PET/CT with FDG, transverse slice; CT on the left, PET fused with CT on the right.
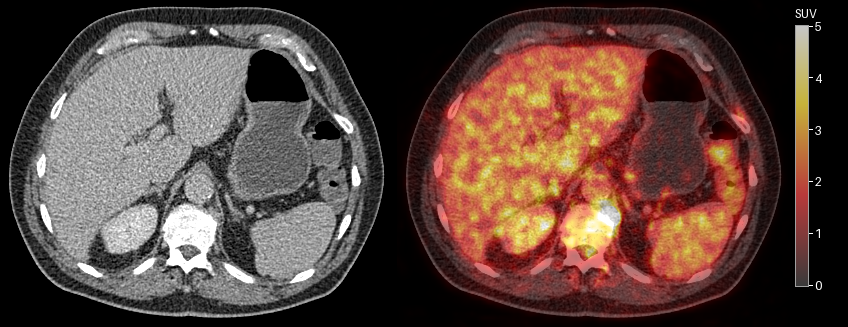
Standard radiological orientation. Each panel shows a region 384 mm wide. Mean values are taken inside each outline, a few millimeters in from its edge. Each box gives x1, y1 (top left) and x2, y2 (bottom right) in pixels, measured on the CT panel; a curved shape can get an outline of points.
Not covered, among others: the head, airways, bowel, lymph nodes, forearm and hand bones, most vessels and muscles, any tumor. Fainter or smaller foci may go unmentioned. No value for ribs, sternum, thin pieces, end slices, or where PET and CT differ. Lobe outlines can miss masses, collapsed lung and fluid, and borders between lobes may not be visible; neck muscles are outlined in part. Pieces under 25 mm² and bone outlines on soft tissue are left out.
Abdominal level.
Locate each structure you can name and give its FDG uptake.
The left adrenal is at x1=225 y1=192 x2=241 y2=215. Right adrenal at x1=143 y1=185 x2=165 y2=195. Right kidney x1=102 y1=205 x2=158 y2=253: mean SUV 3.1. Liver, x1=45 y1=45 x2=253 y2=259, mean SUV 2.5. Spleen x1=251 y1=202 x2=335 y2=278: mean SUV 2.5. Stomach with its contents x1=229 y1=48 x2=310 y2=199: mean SUV 0.5. The aorta is at x1=185 y1=174 x2=213 y2=202, mean SUV 2.2. IVC, x1=151 y1=163 x2=178 y2=182, mean SUV 2.6. Portal or splenic vein outline 157,125 167,126 167,130 158,141 149,144 138,155 125,155 126,146 147,140 149,132: mean SUV 2.1. The left paraspinal muscles are at x1=191 y1=271 x2=262 y2=302, mean SUV 0.9. Right paraspinal muscles x1=114 y1=268 x2=181 y2=295: mean SUV 0.8. The vertebra is at x1=163 y1=214 x2=216 y2=273, mean SUV 2.0 outside the focus. Right ribs at x1=51 y1=92 x2=65 y2=118 and x1=37 y1=154 x2=44 y2=175 and x1=40 y1=205 x2=51 y2=232 and x1=134 y1=258 x2=154 y2=273 and x1=79 y1=263 x2=101 y2=276. Left ribs at x1=334 y1=114 x2=352 y2=131 and x1=353 y1=166 x2=359 y2=184 and x1=339 y1=216 x2=350 y2=238 and x1=225 y1=264 x2=253 y2=282 and x1=291 y1=269 x2=313 y2=282.
On PET there is increased uptake at x1=123 y1=218 x2=128 y2=223 and x1=143 y1=220 x2=153 y2=230, in or next to the right kidney (highest among them: peak above the display maximum of SUV 5).
There is a focus of increased uptake at the edge of the spine (peak above the display maximum of SUV 5), at x1=187 y1=200 x2=223 y2=236.